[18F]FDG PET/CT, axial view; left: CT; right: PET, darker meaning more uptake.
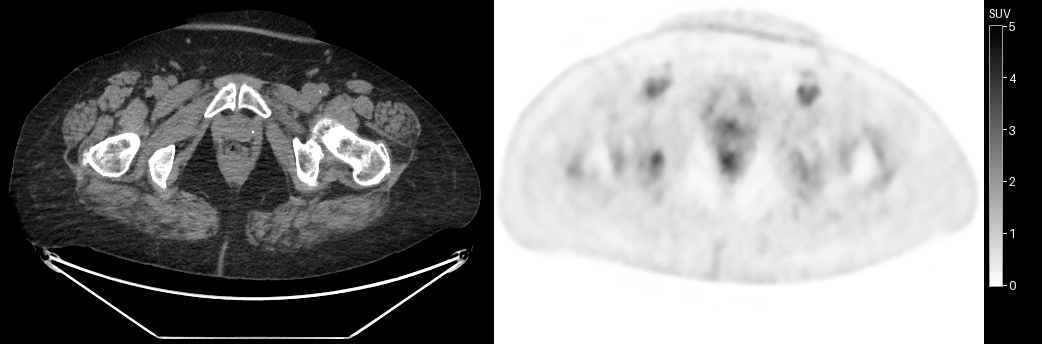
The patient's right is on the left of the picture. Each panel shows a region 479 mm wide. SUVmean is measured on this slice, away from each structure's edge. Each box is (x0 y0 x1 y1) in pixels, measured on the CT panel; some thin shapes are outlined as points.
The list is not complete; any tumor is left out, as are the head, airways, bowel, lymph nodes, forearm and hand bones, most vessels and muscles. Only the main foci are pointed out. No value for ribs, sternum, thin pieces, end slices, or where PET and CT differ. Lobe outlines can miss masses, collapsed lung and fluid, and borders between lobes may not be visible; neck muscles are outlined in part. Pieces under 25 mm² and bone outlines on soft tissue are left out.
The slice passes through the pelvis.
Left femoral artery at (318 84 328 95). Left femoral vein: (303 84 318 100). The left gluteus maximus is at (252 193 385 249), SUVmean about 0.6. The right gluteus maximus is at (83 181 214 239), SUVmean about 0.6. Left iliopsoas (325 95 359 131): SUVmean about 0.7. Right iliopsoas (120 99 145 129): SUVmean about 0.7. Left ischium, (293 137 322 186), SUVmean about 1.4. Left pubic bone (238 84 270 117): SUVmean about 1.5. The right ischium is at (149 145 174 187), SUVmean about 2.2. Right pubic bone, (204 83 235 117), SUVmean about 1.4. The left femur is at (312 117 389 185), SUVmean about 0.7. Right femur (83 132 140 176): SUVmean about 0.8.